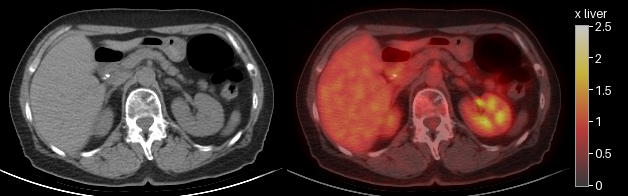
[18F]FDG PET/CT, axial slice; left: CT; right: fused PET/CT.
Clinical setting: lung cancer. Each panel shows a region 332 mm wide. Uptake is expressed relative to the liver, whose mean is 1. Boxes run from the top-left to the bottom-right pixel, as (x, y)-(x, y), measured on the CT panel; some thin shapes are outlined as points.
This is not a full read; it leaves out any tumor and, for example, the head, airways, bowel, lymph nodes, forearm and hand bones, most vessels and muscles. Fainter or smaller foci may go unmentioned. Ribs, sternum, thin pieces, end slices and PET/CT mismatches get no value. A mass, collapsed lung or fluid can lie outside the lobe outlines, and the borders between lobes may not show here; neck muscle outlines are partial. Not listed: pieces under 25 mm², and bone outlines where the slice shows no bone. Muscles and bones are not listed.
Abdomen.
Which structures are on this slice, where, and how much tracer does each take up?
Left adrenal at (165, 78)-(179, 88). The right adrenal is at (106, 87)-(115, 100). The left kidney is at (171, 94)-(223, 135), about 1.3 x liver. Right kidney at (96, 109)-(111, 134). The liver is at (30, 33)-(105, 152) and (103, 37)-(142, 50), mean uptake on this slice 1.0 times the whole liver's mean. Pancreas at outline (142, 48) (159, 51) (178, 69) (184, 80) (170, 75) (152, 57) (140, 58) (133, 66) (126, 67) (116, 75) (117, 65). The spleen is at (222, 110)-(239, 134). The stomach with its contents is at (147, 36)-(186, 59), about 0.5 x liver. Aorta, (137, 67)-(155, 85), about 0.7 x liver. The IVC is at (114, 73)-(128, 85).